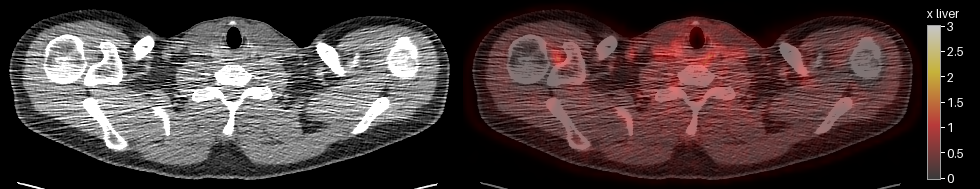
PET/CT with FDG, transverse slice; left: CT; right: fused PET/CT.
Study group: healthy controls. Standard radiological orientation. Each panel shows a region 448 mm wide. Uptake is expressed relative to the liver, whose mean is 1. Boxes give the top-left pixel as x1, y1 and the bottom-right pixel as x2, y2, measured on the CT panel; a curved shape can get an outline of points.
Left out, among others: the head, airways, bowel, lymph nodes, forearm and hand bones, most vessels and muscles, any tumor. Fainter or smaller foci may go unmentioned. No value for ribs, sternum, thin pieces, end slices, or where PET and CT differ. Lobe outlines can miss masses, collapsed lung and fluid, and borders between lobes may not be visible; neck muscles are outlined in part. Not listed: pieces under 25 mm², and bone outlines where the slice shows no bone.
Level of the lower cervical spine.
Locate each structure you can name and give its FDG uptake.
| Structure | Location | Uptake |
|---|---|---|
| left lobe of the thyroid | x1=251 y1=47 x2=256 y2=55 | - |
| right lobe of the thyroid | x1=211 y1=46 x2=220 y2=56 | - |
| left paraspinal muscles (part) | x1=238 y1=102 x2=266 y2=137 | about 0.5 x liver |
| right paraspinal muscles (part) | x1=195 y1=102 x2=225 y2=135 | about 0.5 x liver |
| left clavicle | x1=316 y1=41 x2=347 y2=75 | about 0.3 x liver |
| right clavicle | x1=133 y1=36 x2=153 y2=59 | about 0.2 x liver |
| left humerus | x1=384 y1=36 x2=419 y2=81 | about 0.1 x liver |
| right humerus | x1=43 y1=35 x2=87 y2=84 | about 0.1 x liver |
| left scapula | outline 381,97 390,98 393,101 391,107 376,116 362,131 353,133 371,104 and x1=344 y1=48 x2=379 y2=79 | about 0.3 x liver |
| right scapula | x1=83 y1=42 x2=122 y2=86 and outline 87,98 99,100 107,119 126,142 124,147 108,145 102,128 82,105 and x1=149 y1=107 x2=169 y2=133 | about 0.3 x liver |
| vertebrae (parts of two levels) | x1=215 y1=64 x2=252 y2=84 and outline 206,87 220,90 224,101 240,101 232,115 234,117 231,134 224,132 230,118 230,110 222,98 215,95 206,100 193,100 195,90 and x1=241 y1=87 x2=271 y2=98 | about 0.6 x liver |